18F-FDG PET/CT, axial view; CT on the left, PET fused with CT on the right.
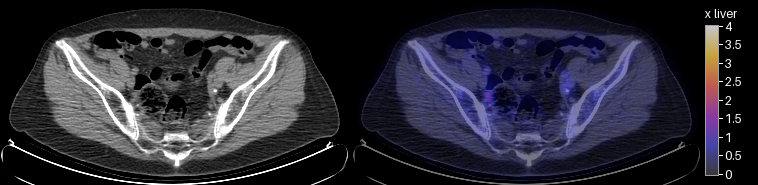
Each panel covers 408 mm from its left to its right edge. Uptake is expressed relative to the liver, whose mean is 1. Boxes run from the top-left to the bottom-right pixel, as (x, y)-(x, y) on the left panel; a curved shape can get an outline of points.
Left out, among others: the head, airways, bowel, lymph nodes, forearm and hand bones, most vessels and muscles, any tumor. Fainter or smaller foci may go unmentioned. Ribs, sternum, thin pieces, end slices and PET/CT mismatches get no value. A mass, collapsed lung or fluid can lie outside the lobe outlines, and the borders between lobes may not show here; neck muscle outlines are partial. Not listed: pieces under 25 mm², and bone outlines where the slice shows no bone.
The slice passes through the pelvis.
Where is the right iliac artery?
At (131, 69)-(136, 75).
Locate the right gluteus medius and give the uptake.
Outline (49, 63) (61, 70) (109, 119) (104, 120) (81, 108) (52, 100) (44, 84) (44, 69); mean uptake 0.3 times the liver's.
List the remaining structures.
Right ilium: outline (59, 40) (63, 40) (72, 49) (94, 76) (122, 96) (133, 119) (133, 137) (124, 133) (115, 123) (99, 93) (73, 71) (66, 55) (55, 46); mean uptake 0.6 times the liver's
Left iliac artery: (209, 72)-(214, 78)
Left iliopsoas: outline (271, 44) (274, 45) (273, 48) (262, 66) (242, 84) (233, 87) (216, 75) (214, 69) (220, 60) (229, 58) (242, 67) (253, 62); mean uptake 0.3 times the liver's
Sacrum: outline (219, 110) (217, 142) (203, 150) (192, 149) (178, 161) (178, 165) (162, 150) (146, 152) (135, 142) (132, 111) (146, 135) (155, 142) (161, 141) (168, 133) (185, 133) (192, 141) (197, 142) (207, 136); mean uptake 0.3 times the liver's
Right gluteus maximus: outline (57, 106) (75, 110) (102, 124) (128, 139) (142, 155) (130, 155) (71, 131) (54, 117) (52, 109); mean uptake 0.3 times the liver's
Right iliopsoas: (80, 55)-(129, 88); mean uptake 0.4 times the liver's
Left gluteus minimus: outline (284, 49) (291, 52) (291, 58) (282, 76) (253, 100) (255, 91) (275, 71) (278, 56); mean uptake 0.3 times the liver's
Left gluteus medius: outline (294, 57) (299, 58) (303, 69) (299, 98) (245, 119) (261, 95) (285, 76) (288, 64); mean uptake 0.3 times the liver's
Left ilium: outline (283, 40) (287, 42) (277, 56) (271, 76) (251, 95) (231, 129) (219, 137) (217, 125) (223, 105) (237, 88) (260, 71) (275, 47); mean uptake 0.6 times the liver's
Left gluteus maximus: outline (282, 109) (290, 109) (295, 115) (285, 127) (252, 139) (229, 152) (213, 152) (242, 127); mean uptake 0.3 times the liver's
Right gluteus minimus: outline (57, 54) (61, 54) (67, 65) (94, 90) (99, 101) (92, 98) (62, 71) (57, 61)
Right iliac vein: (127, 78)-(134, 87)
Left iliac vein: (210, 79)-(222, 89)